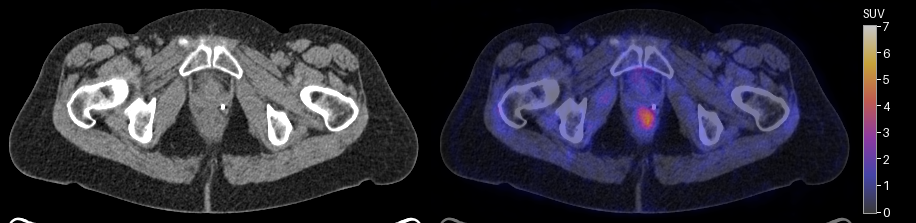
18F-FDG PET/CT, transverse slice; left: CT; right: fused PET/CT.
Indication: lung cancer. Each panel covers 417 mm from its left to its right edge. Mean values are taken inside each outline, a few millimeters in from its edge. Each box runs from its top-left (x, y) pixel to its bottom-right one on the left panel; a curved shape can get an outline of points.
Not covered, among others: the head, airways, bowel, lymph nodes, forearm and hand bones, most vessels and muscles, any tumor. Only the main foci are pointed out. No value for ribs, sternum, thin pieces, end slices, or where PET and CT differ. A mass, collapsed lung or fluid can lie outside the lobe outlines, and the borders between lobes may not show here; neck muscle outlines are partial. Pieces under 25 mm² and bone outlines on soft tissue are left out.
Pelvis.
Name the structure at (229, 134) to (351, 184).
Left gluteus maximus, SUVmean 0.6.
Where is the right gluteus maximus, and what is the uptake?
Outline (62, 125) (98, 131) (139, 151) (189, 163) (191, 176) (186, 181) (167, 181) (84, 150) (68, 138); SUVmean 0.6.
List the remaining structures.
Right femoral artery: (136, 46) to (143, 54)
Right pubic bone: (179, 40) to (211, 76) and (179, 39) to (188, 45); SUVmean 1.0
Left iliopsoas: (296, 63) to (320, 81); SUVmean 0.9
Right iliopsoas: (102, 55) to (131, 73); SUVmean 0.8
Right ischium: (125, 99) to (155, 142); SUVmean 0.8
Left pubic bone: (213, 43) to (241, 78); SUVmean 0.9
Right femur: (67, 76) to (128, 128); SUVmean 0.6
Left ischium: (267, 105) to (291, 145); SUVmean 0.7
Left femur: (299, 85) to (357, 131); SUVmean 0.5
There is increased uptake outside the named organs at (213, 113) to (219, 124) (peak SUV 4.9 in this picture).